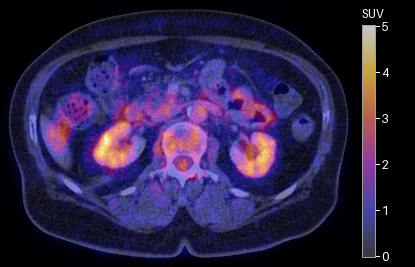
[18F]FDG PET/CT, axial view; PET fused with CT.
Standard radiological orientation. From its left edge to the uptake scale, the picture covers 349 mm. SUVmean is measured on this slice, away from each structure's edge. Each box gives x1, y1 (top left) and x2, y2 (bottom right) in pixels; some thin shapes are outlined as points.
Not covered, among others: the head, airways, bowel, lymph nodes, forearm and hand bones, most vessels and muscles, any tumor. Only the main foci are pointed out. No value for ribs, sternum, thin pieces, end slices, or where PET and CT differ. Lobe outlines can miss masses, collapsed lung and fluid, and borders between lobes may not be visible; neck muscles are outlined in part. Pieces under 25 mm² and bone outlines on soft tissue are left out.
The slice passes through the abdomen.
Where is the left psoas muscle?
At x1=207 y1=139 x2=216 y2=162.
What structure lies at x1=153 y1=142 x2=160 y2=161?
Right psoas muscle.
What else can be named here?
IVC: x1=152 y1=105 x2=179 y2=121; mean SUV 2.1
Right paraspinal muscles: x1=110 y1=180 x2=177 y2=227; mean SUV 0.9
Left paraspinal muscles: x1=187 y1=180 x2=249 y2=229; mean SUV 0.8
Pancreas: x1=140 y1=83 x2=174 y2=115 and x1=163 y1=77 x2=169 y2=82; mean SUV 1.5
Left ribs: x1=323 y1=111 x2=328 y2=127 and x1=275 y1=185 x2=294 y2=199 and x1=230 y1=188 x2=246 y2=195
Vertebra: x1=150 y1=122 x2=217 y2=182; mean SUV 2.4
Left kidney: x1=229 y1=133 x2=274 y2=176; mean SUV 3.0
Right ribs: x1=30 y1=116 x2=35 y2=142 and x1=64 y1=180 x2=80 y2=193 and x1=121 y1=187 x2=136 y2=195
Right kidney: x1=93 y1=123 x2=145 y2=167; mean SUV 3.0
Aorta: x1=187 y1=102 x2=206 y2=122; mean SUV 2.2
Liver: x1=40 y1=114 x2=72 y2=170; mean SUV 1.8
Increased uptake in or close to the left kidney lies at x1=259 y1=150 x2=265 y2=160; SUV up to 4.2 here. Increased uptake in or close to the right kidney lies at x1=99 y1=134 x2=109 y2=155; SUV up to 4.9 here.